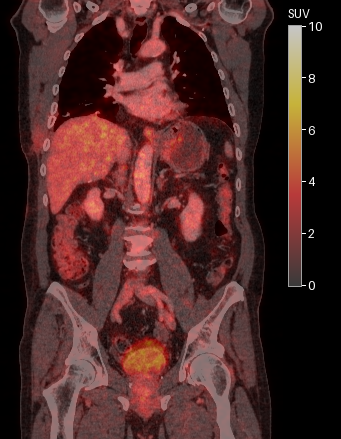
[18F]FDG PET/CT, coronal reformat; fused image.
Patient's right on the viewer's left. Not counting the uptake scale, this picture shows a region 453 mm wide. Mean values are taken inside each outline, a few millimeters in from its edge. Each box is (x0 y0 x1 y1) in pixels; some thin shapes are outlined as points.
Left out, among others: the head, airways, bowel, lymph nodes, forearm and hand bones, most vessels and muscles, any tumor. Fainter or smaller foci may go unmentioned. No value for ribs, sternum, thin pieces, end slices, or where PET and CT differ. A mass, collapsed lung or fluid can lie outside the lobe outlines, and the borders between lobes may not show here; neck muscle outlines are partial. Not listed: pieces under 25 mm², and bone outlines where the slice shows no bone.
The plane lies in the middle of the trunk.
Left adrenal gland at (156 178 166 190). Right adrenal gland at (112 173 116 179). The urinary bladder is at (124 347 164 374), peak SUV 6.0 in this picture. Left kidney (181 194 203 241): SUVmean 3.1, below the liver. Right kidney (85 188 102 219): SUVmean 4.0, similar to the liver. Liver (46 115 119 213): SUVmean 3.7. The left lower lobe is at outline 196,111 222,111 228,113 232,128 219,117 205,114 190,114 190,112. The right lower lobe is at (54 115 64 129) and (107 112 112 120). Right middle lobe (57 91 116 115): SUVmean 0.8, well below the liver. Left upper lobe (162 17 228 112): SUVmean 0.7, well below the liver. Right upper lobe, (59 17 120 96), SUVmean 0.6, well below the liver. The pancreas is at (188 172 204 178). The spleen is at (224 141 231 156). The stomach is at (157 121 208 171), SUVmean 2.0, below the liver. The myocardium is at (168 97 181 117). Left atrium (125 86 169 118): SUVmean 2.9, below the liver. Aorta, (134 145 152 204) and (139 40 164 56), SUVmean 3.2, similar to the liver. Left iliac artery at outline 148,285 153,285 166,296 173,307 173,312 170,312 167,303 161,297 154,297 151,294 148,290. Left iliac vein, (134 285 153 304) and (162 309 175 329), SUVmean 2.6, below the liver. Right iliac vein outline 127,282 133,285 131,295 121,305 114,320 112,320 110,313 113,303 120,293 122,285: SUVmean 2.6, below the liver. Inferior vena cava (115 129 131 163) and (115 170 126 183): SUVmean 3.2, similar to the liver. Portal and splenic vein at (174 174 182 177). Pulmonary artery, (115 62 162 90), SUVmean 2.4, below the liver. Left gluteus medius, (233 302 252 368), SUVmean 0.8. The right gluteus medius is at (31 296 58 387), SUVmean 0.8. Left gluteus minimus, (219 310 239 370), SUVmean 1.1. The right gluteus minimus is at outline 61,312 64,312 72,323 72,344 58,370 51,378 46,380 56,361 62,342, SUVmean 1.1. Left iliopsoas, outline 162,232 189,275 193,302 196,302 201,297 208,298 219,287 223,287 222,297 219,301 206,316 192,327 185,327 181,323 162,286 158,244, SUVmean 0.9. Right iliopsoas outline 116,223 119,224 121,240 119,280 117,281 114,297 100,325 95,326 75,309 66,290 72,290 87,302 92,301 93,281 96,270 102,255 108,248 113,225: SUVmean 0.9. The left ilium and acetabulum are at outline 231,281 236,282 241,287 242,299 233,302 220,318 216,341 222,347 222,356 219,359 200,357 191,365 188,364 186,371 191,375 194,383 187,380 179,380 179,368 181,367 181,360 190,328 209,314 223,297 224,289, SUVmean 1.2. The left inferior pubic (ischiopubic) ramus is at (160 394 169 409). Right ilium and acetabulum, outline 52,282 61,285 72,307 95,328 98,352 107,375 105,385 90,386 93,379 95,379 96,371 94,372 89,366 81,362 68,363 66,358 73,346 73,323 61,302 53,294 46,292, SUVmean 1.1. Right inferior pubic (ischiopubic) ramus at (118 396 128 409). The left clavicle is at (185 4 193 11). Right clavicle at (87 1 97 11). The left femur is at (189 353 234 438), SUVmean 0.8. Right femur, (43 360 94 438), SUVmean 0.8. Left humerus (218 0 250 23): SUVmean 0.5. Right humerus (38 0 67 21): SUVmean 0.6. The left scapula is at (207 2 214 10). Right scapula (47 19 65 32) and (73 2 80 11): SUVmean 1.2. Vertebrae (parts of five levels): (129 0 150 6) and (134 7 145 13) and (134 210 140 213) and (131 225 147 229) and (125 236 152 254) and (123 259 155 269). Right ribs at (92 14 105 24) and (74 34 83 41) and (64 51 69 59) and (58 66 64 76) and (52 85 57 95) and (51 103 56 113) and (48 115 55 127) and (43 139 49 149) and (40 164 44 175) and (43 195 46 205). Left ribs at (176 17 187 25) and (199 32 206 40) and (211 51 216 61) and (218 69 222 78) and (223 88 227 97) and (227 104 233 115) and (233 124 239 136) and (235 149 241 159) and (237 179 239 190) and (235 207 239 215).
On PET there is increased uptake at (127 359 134 362), (140 350 144 357) and (145 354 161 366), in or next to the urinary bladder (brightest of these: peak SUV 6.0 in this picture).